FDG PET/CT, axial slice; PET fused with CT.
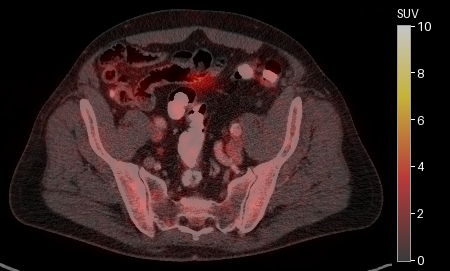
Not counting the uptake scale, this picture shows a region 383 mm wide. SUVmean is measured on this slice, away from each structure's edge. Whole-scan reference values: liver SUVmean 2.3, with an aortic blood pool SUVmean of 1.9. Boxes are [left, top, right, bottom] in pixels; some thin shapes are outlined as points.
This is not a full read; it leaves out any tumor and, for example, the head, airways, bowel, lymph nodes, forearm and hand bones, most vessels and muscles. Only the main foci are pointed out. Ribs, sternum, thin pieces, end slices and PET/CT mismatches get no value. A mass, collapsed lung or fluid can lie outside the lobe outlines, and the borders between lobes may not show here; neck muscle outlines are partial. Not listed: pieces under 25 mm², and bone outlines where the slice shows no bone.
The slice passes through the pelvis.
Left iliac artery: [231, 124, 240, 135]. The right iliac artery is at [155, 118, 165, 127]. The left iliac vein is at [226, 136, 242, 157]. Right iliac vein: [149, 125, 162, 141]. The left deep back muscles are at [206, 233, 228, 246]. Right deep back muscles [160, 230, 190, 244]: SUVmean about 0.5. Left gluteus maximus outline 329,192 344,193 344,206 292,227 273,240 246,243 286,208: SUVmean about 0.5. Right gluteus maximus outline 51,187 110,210 130,224 143,243 126,243 55,211 44,198 44,192: SUVmean about 0.5. Left gluteus medius, [274, 107, 345, 203], SUVmean about 0.6. The right gluteus medius is at [47, 111, 117, 200], SUVmean about 0.6. Left gluteus minimus outline 306,102 320,105 320,114 304,157 286,169 286,161 300,137 301,108: SUVmean about 0.7. The right gluteus minimus is at outline 69,105 74,105 79,111 86,141 105,164 108,175 101,175 78,150 74,131 66,117, SUVmean about 0.8. Left iliopsoas [240, 87, 296, 160]: SUVmean about 0.7. Right iliopsoas, [86, 91, 148, 158], SUVmean about 0.8. Left ilium, outline 298,96 300,123 296,146 277,171 262,217 250,231 241,232 244,205 255,181 254,168 273,158 285,140 289,110, SUVmean about 1.8. The right ilium is at outline 81,99 88,101 93,108 103,146 120,161 136,165 145,188 151,235 138,229 124,203 114,171 91,146 81,114, SUVmean about 1.8. The sacrum is at [140, 170, 254, 240], SUVmean about 1.4.